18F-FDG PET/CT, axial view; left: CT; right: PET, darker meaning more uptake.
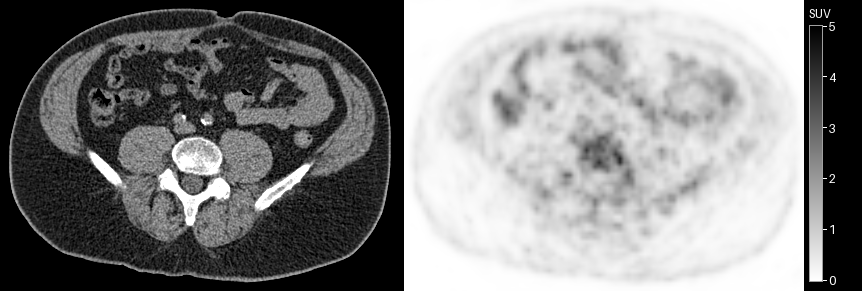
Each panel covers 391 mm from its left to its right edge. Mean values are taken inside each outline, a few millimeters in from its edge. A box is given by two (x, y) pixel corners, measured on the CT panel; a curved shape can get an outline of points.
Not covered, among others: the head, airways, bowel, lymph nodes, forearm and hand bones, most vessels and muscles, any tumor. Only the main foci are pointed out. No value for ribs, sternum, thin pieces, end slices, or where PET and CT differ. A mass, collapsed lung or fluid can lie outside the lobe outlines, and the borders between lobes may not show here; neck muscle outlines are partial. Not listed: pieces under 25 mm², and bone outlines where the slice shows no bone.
Lower abdomen, at the iliac crests.
Structures:
- Left common iliac artery: (201, 114)-(213, 125)
- Right common iliac artery: (174, 114)-(185, 123)
- Left common iliac vein: (186, 124)-(194, 130)
- Right common iliac vein: (175, 124)-(183, 133)
- Left deep back muscles: (200, 194)-(253, 243); SUVmean about 0.9
- Right deep back muscles: (124, 183)-(180, 236); SUVmean about 1.0
- Left psoas: (221, 131)-(268, 179); SUVmean about 1.0
- Right psoas: (120, 126)-(171, 170); SUVmean about 0.8
- Left ilium: outline (311, 161) (313, 163) (296, 183) (272, 200) (270, 205) (255, 210) (255, 201) (263, 192); SUVmean about 1.8
- Right ilium: outline (87, 151) (93, 151) (102, 158) (119, 175) (125, 188) (114, 185) (107, 179) (92, 162)
- Vertebrae (parts of two levels): (172, 138)-(221, 174) and (158, 171)-(171, 179) and outline (169, 177) (188, 195) (202, 194) (216, 184) (225, 191) (225, 197) (209, 196) (201, 200) (193, 223) (189, 225) (183, 201) (174, 191) (160, 186) (161, 180) and (214, 178)-(228, 191); SUVmean about 2.7